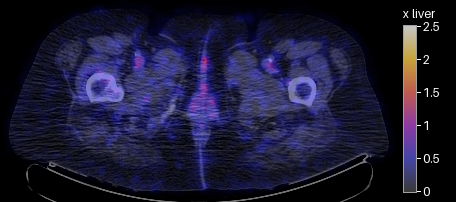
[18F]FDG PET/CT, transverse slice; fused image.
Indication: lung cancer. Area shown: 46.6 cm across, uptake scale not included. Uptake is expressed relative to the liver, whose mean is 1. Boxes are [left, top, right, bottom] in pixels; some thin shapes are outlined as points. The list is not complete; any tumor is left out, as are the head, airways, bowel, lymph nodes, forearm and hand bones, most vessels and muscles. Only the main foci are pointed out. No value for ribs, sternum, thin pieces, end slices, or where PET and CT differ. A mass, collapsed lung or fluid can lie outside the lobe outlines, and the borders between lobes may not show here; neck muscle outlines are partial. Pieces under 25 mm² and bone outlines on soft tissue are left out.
The slice passes through the pelvis.
[{"structure": "left gluteus maximus", "location": "[252, 119, 331, 168]", "uptake": "mean uptake 0.2 times the liver's"}, {"structure": "right gluteus maximus", "location": "[72, 115, 157, 165]", "uptake": "mean uptake 0.2 times the liver's"}, {"structure": "right ischium", "location": "[163, 100, 174, 117]"}, {"structure": "left femur", "location": "[288, 76, 315, 105]", "uptake": "mean uptake 0.4 times the liver's"}, {"structure": "right femur", "location": "[86, 73, 123, 102]", "uptake": "mean uptake 0.5 times the liver's"}]